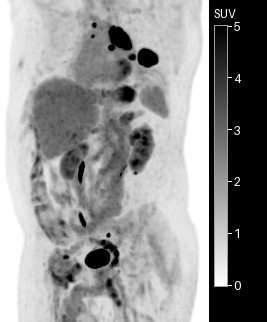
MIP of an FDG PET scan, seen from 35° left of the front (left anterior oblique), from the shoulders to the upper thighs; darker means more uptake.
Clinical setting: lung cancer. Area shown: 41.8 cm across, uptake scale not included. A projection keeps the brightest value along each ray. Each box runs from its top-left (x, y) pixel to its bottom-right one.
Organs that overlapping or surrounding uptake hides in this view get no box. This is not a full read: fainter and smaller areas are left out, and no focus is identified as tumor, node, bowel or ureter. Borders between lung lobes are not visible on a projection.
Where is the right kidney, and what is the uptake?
At (56, 141) to (91, 180); peak above the display maximum of SUV 5.
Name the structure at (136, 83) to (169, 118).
Spleen, around SUV 2.4 as projected.
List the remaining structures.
Bladder: (82, 239) to (111, 273); peak above the display maximum of SUV 5
Liver: (26, 78) to (121, 162); around SUV 2.9 as projected
Left kidney: (124, 121) to (155, 173); peak above the display maximum of SUV 5
A focus of increased uptake lies over the upper lobe of the left lung, at (107, 24) to (131, 51); peak above the display maximum of SUV 5. A focus of increased uptake lies over the upper lobe of the left lung, at (138, 48) to (159, 67); peak above the display maximum of SUV 5. There is a focus of increased uptake in the left lung field, in or next to the lower lobe of the left lung (peak above the display maximum of SUV 5), at (127, 52) to (135, 60). A focus of increased uptake lies in the chest, right of the midline, at (91, 22) to (97, 28); peak above the display maximum of SUV 5.
Further increased uptake at (103, 241) to (119, 267), (78, 211) to (86, 227), (105, 277) to (112, 288) and (110, 291) to (118, 298) (brightest of these: peak above the display maximum of SUV 5) lies outside the named organs, though on this projection it may overlap them. There is also increased uptake at (50, 272) to (63, 283) and (64, 272) to (74, 281) on this projection (brightest of these: peak above the display maximum of SUV 5).